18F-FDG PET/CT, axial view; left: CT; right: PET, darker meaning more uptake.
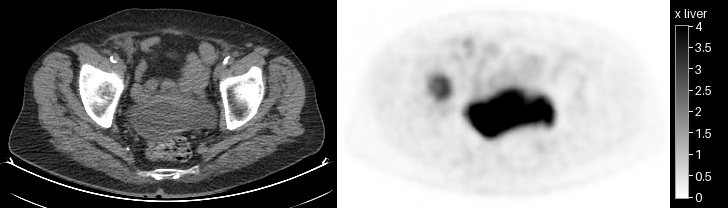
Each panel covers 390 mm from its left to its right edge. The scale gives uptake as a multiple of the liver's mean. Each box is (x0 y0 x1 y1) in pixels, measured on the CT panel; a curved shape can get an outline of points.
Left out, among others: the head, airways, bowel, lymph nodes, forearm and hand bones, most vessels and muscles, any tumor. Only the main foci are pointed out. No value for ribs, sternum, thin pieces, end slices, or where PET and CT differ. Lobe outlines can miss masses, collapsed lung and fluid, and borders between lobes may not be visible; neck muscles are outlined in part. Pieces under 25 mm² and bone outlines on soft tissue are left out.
Pelvis.
Bladder (132 96 201 127): peak above the display maximum of 4 x liver. Left external iliac or femoral artery at (223 56 233 64). Right external iliac or femoral artery: (111 54 118 62). Left external iliac or femoral vein: (214 64 224 78). Right external iliac or femoral vein at (117 61 125 72). Left gluteus maximus outline 296,129 296,134 267,155 217,176 204,173 212,162 248,140: about 0.3 x liver. Right gluteus maximus outline 45,123 60,127 117,159 138,178 125,181 74,160 53,144: about 0.3 x liver. Left gluteus medius (248 67 301 135): about 0.3 x liver. Right gluteus medius, (34 61 71 126) and (81 129 91 136), about 0.4 x liver. The left gluteus minimus is at outline 271,66 278,69 277,99 262,118 251,123 267,92, about 0.3 x liver. Right gluteus minimus outline 63,62 68,64 72,89 88,116 87,119 72,111 59,90 58,74: about 0.4 x liver. Left iliopsoas muscle (226 53 262 75): about 0.4 x liver. Right iliopsoas muscle, (77 46 115 72), about 0.6 x liver. Left iliac bone and acetabulum (220 67 263 129): about 0.4 x liver. Right iliac bone and acetabulum, (79 64 122 127), about 0.8 x liver away from the focus. Coccyx or lowest sacrum at (139 166 198 179).
On PET there is increased uptake at (126 87 217 139), in or next to the bladder (peak above the display maximum of 4 x liver).
There is a focus of increased uptake in the right pelvic bone (up to 3.0 x liver), at (94 76 113 99).